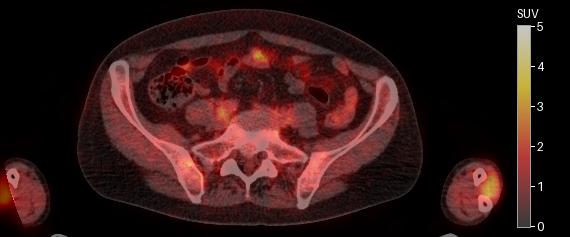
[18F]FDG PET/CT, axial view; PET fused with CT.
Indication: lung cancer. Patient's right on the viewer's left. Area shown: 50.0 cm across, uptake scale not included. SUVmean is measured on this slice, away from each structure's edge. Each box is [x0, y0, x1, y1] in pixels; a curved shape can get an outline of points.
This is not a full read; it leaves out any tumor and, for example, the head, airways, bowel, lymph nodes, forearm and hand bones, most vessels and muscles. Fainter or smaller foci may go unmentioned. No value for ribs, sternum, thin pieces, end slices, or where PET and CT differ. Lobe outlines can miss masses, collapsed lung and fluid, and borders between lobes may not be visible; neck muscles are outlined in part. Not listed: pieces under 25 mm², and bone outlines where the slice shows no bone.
Pelvic level.
[{"structure": "left iliac artery", "location": "[283, 112, 288, 118]"}, {"structure": "right iliac artery", "location": "[215, 99, 236, 114]"}, {"structure": "left iliac vein", "location": "[258, 105, 287, 127]"}, {"structure": "right iliac vein", "location": "[212, 113, 227, 129]"}, {"structure": "left deep back muscles", "location": "[255, 181, 291, 208]", "uptake": "SUVmean about 0.7"}, {"structure": "right deep back muscles", "location": "[206, 178, 242, 204]", "uptake": "SUVmean about 0.6"}, {"structure": "left gluteus maximus", "location": "[318, 181, 345, 197]"}, {"structure": "right gluteus maximus", "location": "[143, 173, 180, 195]", "uptake": "SUVmean about 0.6"}, {"structure": "left gluteus medius", "location": "outline 394,113 393,135 373,160 342,177 324,178 338,159 373,135", "uptake": "SUVmean about 0.8"}, {"structure": "right gluteus medius", "location": "outline 104,99 113,104 137,135 165,156 173,167 173,174 163,174 143,166 112,143 101,114", "uptake": "SUVmean about 0.9"}, {"structure": "left psoas", "location": "[288, 104, 316, 134]", "uptake": "SUVmean about 0.8"}, {"structure": "left iliacus", "location": "outline 369,110 370,115 364,127 350,140 330,149 315,147 321,139 356,127", "uptake": "SUVmean about 0.8"}, {"structure": "right psoas", "location": "[186, 101, 214, 126]", "uptake": "SUVmean about 1.0"}, {"structure": "right iliacus", "location": "[143, 118, 185, 141]", "uptake": "SUVmean about 1.1"}, {"structure": "left ilium", "location": "outline 385,75 396,87 393,111 367,137 328,164 307,206 298,208 297,182 311,156 331,152 360,134 374,109 378,78", "uptake": "SUVmean about 1.3"}, {"structure": "right ilium", "location": "outline 118,59 128,62 130,100 140,123 161,141 182,147 202,175 203,194 199,203 189,198 167,156 118,107 112,94 109,71 112,62", "uptake": "SUVmean about 1.4"}, {"structure": "sacrum", "location": "[192, 124, 307, 167] and outline 229,159 234,161 246,178 250,178 263,161 268,159 274,165 276,175 255,178 246,192 246,184 239,175 233,172 221,175 221,167", "uptake": "SUVmean about 1.4"}]